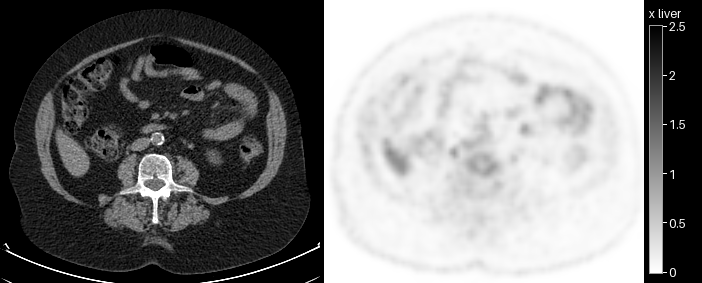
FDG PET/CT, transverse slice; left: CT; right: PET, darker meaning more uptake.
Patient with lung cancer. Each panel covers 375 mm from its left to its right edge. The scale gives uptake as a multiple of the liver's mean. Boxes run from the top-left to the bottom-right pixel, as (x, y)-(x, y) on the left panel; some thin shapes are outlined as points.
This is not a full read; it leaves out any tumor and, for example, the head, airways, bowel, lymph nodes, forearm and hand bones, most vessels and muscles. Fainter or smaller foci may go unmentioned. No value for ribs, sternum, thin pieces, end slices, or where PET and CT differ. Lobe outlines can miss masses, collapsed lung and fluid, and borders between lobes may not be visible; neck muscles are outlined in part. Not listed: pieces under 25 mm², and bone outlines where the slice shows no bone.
Abdomen.
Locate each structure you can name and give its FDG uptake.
Outlined structures:
- Left kidney: (208, 150)-(220, 163)
- Liver: (55, 130)-(89, 176); mean uptake on this slice 0.8 times the whole liver's mean
- Aorta: (150, 132)-(163, 144)
- IVC: (131, 137)-(149, 150)
- Left paraspinal muscles: (161, 195)-(206, 229); about 0.2 x liver
- Right paraspinal muscles: (106, 198)-(151, 229); about 0.3 x liver
- Left psoas muscle: (178, 159)-(197, 185); about 0.2 x liver
- Right psoas muscle: (118, 157)-(134, 185); about 0.3 x liver
- Vertebra: outline (151, 154) (161, 155) (169, 162) (171, 176) (167, 180) (171, 179) (175, 184) (191, 190) (171, 191) (167, 196) (161, 194) (156, 201) (157, 222) (153, 222) (153, 200) (149, 195) (142, 195) (138, 191) (121, 193) (137, 184) (139, 164) (145, 156); about 0.7 x liver